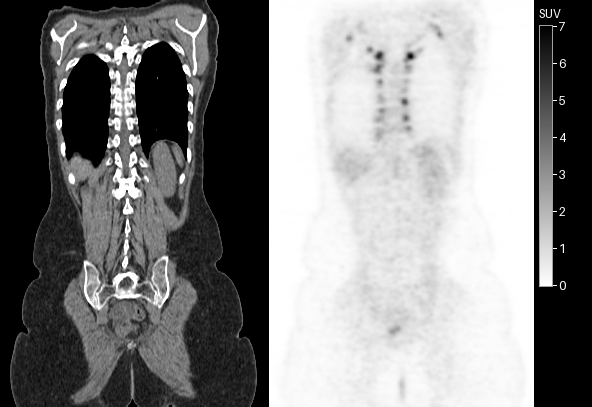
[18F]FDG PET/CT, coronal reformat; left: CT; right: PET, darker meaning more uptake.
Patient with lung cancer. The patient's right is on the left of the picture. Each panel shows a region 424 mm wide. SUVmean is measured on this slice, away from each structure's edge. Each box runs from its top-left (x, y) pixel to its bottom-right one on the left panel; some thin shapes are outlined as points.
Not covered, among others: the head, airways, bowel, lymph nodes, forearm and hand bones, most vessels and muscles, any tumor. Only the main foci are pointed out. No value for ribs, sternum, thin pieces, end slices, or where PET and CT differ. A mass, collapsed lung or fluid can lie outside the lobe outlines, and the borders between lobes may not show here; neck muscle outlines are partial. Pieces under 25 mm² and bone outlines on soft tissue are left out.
The plane lies in the back part of the trunk.
Left kidney (153, 146) to (174, 192): SUVmean 1.6. The liver is at (72, 158) to (91, 179). Left lower lobe (136, 53) to (186, 155): SUVmean 0.5 outside the foci. Right lower lobe (62, 62) to (108, 162): SUVmean 0.5. Left upper lobe, (146, 43) to (180, 68), SUVmean 0.5. Right upper lobe: (78, 56) to (99, 65). Spleen: (172, 148) to (181, 164) and (159, 144) to (164, 145). Left deep back muscles (130, 182) to (164, 273) and (127, 24) to (144, 44): SUVmean 0.8. Right deep back muscles, (84, 184) to (124, 277) and (102, 24) to (122, 46), SUVmean 0.7. Left gluteus maximus, (140, 278) to (193, 391), SUVmean 0.6. Right gluteus maximus outline (72, 279) (77, 279) (77, 288) (83, 301) (91, 309) (99, 327) (106, 332) (106, 335) (118, 351) (117, 359) (106, 380) (94, 393) (84, 398) (78, 398) (78, 396) (90, 382) (93, 369) (90, 367) (89, 358) (85, 350) (85, 341) (66, 307) (66, 293): SUVmean 0.6. Left gluteus medius at (169, 263) to (177, 282). Right gluteus medius at (79, 272) to (82, 278). Left ilium, (151, 255) to (168, 307), SUVmean 1.1. Right ilium, (84, 261) to (99, 307), SUVmean 0.9. Sacrum (96, 272) to (155, 308): SUVmean 0.9. Left scapula at outline (203, 15) (205, 15) (204, 23) (194, 38) (196, 68) (193, 74) (192, 38) (176, 25) (176, 21) (184, 30) (194, 32) (200, 25). Right scapula: outline (73, 19) (75, 21) (75, 27) (72, 31) (69, 31) (63, 39) (61, 55) (59, 63) (57, 63) (60, 57) (60, 45) (51, 37) (51, 30) (53, 30) (59, 38) (62, 38) (68, 30) (73, 27). Vertebrae (parts of 15 levels) (123, 28) to (125, 33) and (121, 38) to (127, 46) and (106, 43) to (110, 50) and (114, 43) to (142, 57) and (126, 54) to (133, 65) and (111, 56) to (121, 65) and (115, 71) to (119, 85) and (126, 73) to (131, 85) and (115, 88) to (121, 100) and (125, 88) to (130, 100) and (115, 103) to (121, 115) and (125, 103) to (131, 115) and (114, 118) to (119, 128) and (126, 118) to (132, 128) and (113, 135) to (119, 147) and (129, 135) to (133, 145) and (114, 152) to (121, 173) and (129, 152) to (136, 166) and (112, 167) to (139, 198) and (144, 176) to (147, 179) and (136, 188) to (141, 196) and (112, 189) to (117, 196) and (123, 199) to (131, 213) and (125, 219) to (129, 235) and (123, 240) to (127, 252) and (122, 257) to (126, 267): SUVmean 1.0. Right ribs at (95, 54) to (110, 61) and (67, 58) to (79, 68) and (109, 69) to (114, 78) and (60, 79) to (66, 89) and (111, 84) to (113, 93) and (57, 99) to (61, 110) and (111, 99) to (113, 108) and (57, 120) to (61, 128) and (108, 120) to (112, 125) and (107, 139) to (112, 147) and (62, 143) to (64, 155) and (106, 159) to (111, 164) and (69, 173) to (73, 183). Left ribs: (143, 39) to (160, 48) and (168, 43) to (183, 53) and (134, 54) to (140, 63) and (182, 66) to (188, 74) and (131, 69) to (135, 78) and (131, 83) to (134, 93) and (186, 84) to (191, 97) and (131, 99) to (135, 108) and (187, 101) to (191, 113) and (133, 118) to (136, 123) and (187, 122) to (191, 132) and (135, 135) to (139, 142) and (186, 148) to (190, 160) and (139, 159) to (146, 166) and (179, 173) to (183, 181).
A focus of increased uptake lies at the edge of the left lower lobe, at (137, 53) to (146, 59); peak SUV 6.9 in this picture. There is a focus of increased uptake in the chest, right of the midline, next to the spine and a right rib (peak SUV 5.9 in this picture), at (107, 51) to (114, 59). A focus of increased uptake lies at the edge of the left lower lobe, at (133, 98) to (138, 104); peak SUV 4.7 in this picture. A focus of increased uptake lies in the chest, right of the midline, next to the right lower lobe and a right rib, at (104, 64) to (113, 72); peak SUV 4.2 in this picture. There is a focus of increased uptake at the edge of the left lower lobe (peak SUV 4.0 in this picture), at (134, 114) to (139, 121). There is a focus of increased uptake in the chest, left of the midline (peak SUV 3.5 in this picture), at (169, 32) to (172, 37). At the edge of a vertebra, degenerative change or muscle can take up FDG; infection, inflammation or a tumor can look the same.